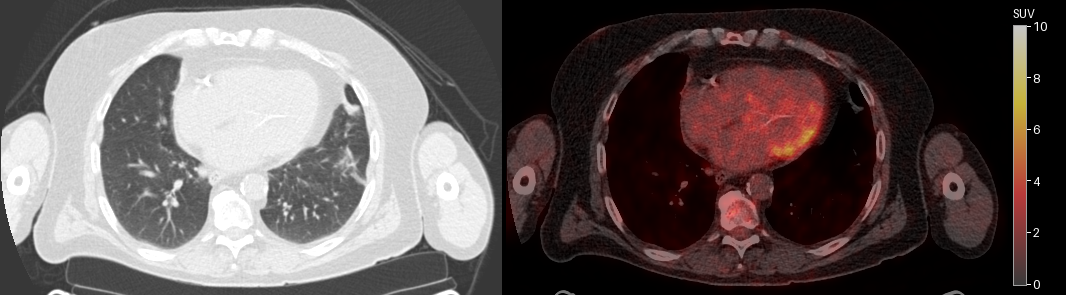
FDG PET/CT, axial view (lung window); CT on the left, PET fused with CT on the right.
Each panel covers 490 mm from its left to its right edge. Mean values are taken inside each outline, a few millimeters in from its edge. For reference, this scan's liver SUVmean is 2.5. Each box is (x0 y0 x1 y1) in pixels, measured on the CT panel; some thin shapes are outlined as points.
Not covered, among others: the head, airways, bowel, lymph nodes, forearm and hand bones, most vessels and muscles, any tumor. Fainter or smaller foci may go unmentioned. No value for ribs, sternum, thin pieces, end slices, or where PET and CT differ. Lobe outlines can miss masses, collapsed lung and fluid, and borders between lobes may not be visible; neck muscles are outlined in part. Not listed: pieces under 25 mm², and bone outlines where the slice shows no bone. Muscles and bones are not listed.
The slice passes through the chest.
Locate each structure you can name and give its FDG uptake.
Left lower lobe (260 146 367 243): SUVmean 0.5, well below the liver. Right lower lobe, (100 138 211 248), SUVmean 0.6, well below the liver. Right middle lobe, (101 54 180 146), SUVmean 0.4, well below the liver. Left upper lobe, (317 84 368 162), SUVmean 0.1, well below the liver. Myocardium, outline 291,69 305,70 319,84 319,114 307,139 296,151 285,156 269,156 266,151 288,143 308,119 314,103 312,84 300,76 288,77 272,85 254,105 233,117 229,112 258,83, SUVmean 3.6, above the liver. The left atrium is at (206 124 265 168), SUVmean 2.1, below the liver. The right atrium is at (171 86 225 145), SUVmean 1.8, below the liver. The left ventricle is at (232 77 313 150), SUVmean 2.6, similar to the liver. Right ventricle, (203 63 282 113), SUVmean 1.7, below the liver. Aorta (241 174 267 199): SUVmean 1.3, below the liver.